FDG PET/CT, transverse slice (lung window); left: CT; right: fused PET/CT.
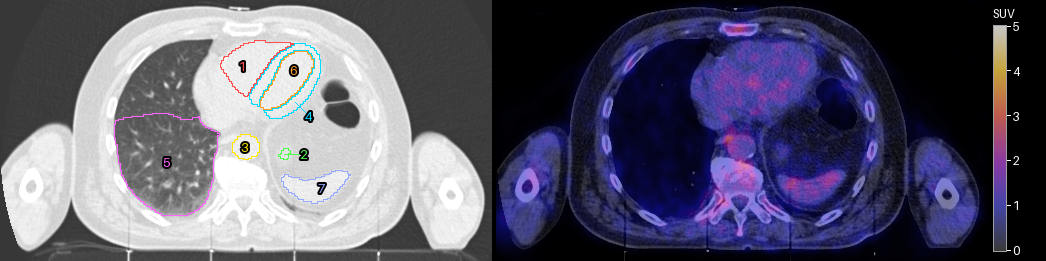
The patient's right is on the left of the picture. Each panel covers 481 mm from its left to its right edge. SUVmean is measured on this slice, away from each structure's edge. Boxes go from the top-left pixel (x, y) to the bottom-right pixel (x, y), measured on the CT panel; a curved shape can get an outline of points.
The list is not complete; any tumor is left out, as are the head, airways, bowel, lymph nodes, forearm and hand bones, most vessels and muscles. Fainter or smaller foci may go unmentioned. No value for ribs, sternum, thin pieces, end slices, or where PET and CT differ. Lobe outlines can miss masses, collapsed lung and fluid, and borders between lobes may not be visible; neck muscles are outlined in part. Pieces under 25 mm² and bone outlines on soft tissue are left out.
Level of the lung bases and upper abdomen.
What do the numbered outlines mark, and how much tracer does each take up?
1: right ventricle, SUVmean 1.2
2: stomach
3: aorta, SUVmean 1.4
4: myocardium, SUVmean 1.1
5: right lower lobe, SUVmean 0.4
6: left ventricle, SUVmean 1.3
7: spleen, SUVmean 1.7
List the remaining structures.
Left lower lobe: (283, 199) to (300, 210)
Right middle lobe: (115, 39) to (211, 119); SUVmean 0.4
Right atrium: (194, 65) to (247, 126); SUVmean 1.1
Inferior vena cava: (208, 116) to (231, 129)
Left deep back muscles: (249, 217) to (297, 238); SUVmean 0.7
Right deep back muscles: (189, 217) to (239, 238); SUVmean 1.1
Left humerus: (439, 178) to (462, 208); SUVmean 0.6
Right humerus: (20, 168) to (42, 202); SUVmean 1.2
Sternum: (226, 22) to (262, 35)
Vertebrae (parts of two levels): (217, 159) to (265, 189) and (248, 194) to (274, 223) and (214, 196) to (240, 223) and (238, 213) to (250, 235)
Right ribs: (127, 48) to (148, 72) and (107, 97) to (116, 118) and (106, 136) to (114, 153) and (115, 174) to (125, 192) and (198, 191) to (225, 220) and (143, 211) to (170, 226)
Left ribs: (345, 59) to (360, 79) and (369, 100) to (377, 121) and (371, 142) to (380, 161) and (355, 177) to (367, 196) and outline (266, 191) (270, 199) (277, 206) (290, 213) (294, 220) (283, 218) (264, 204) (262, 195) and (318, 210) to (344, 226)